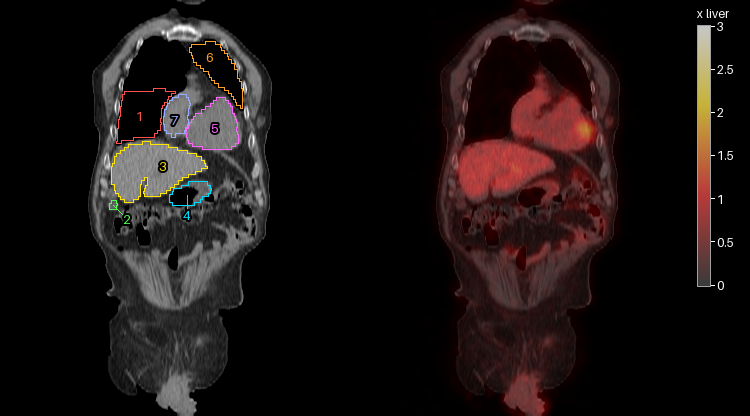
18F-FDG PET/CT, coronal reformat; CT on the left, PET fused with CT on the right.
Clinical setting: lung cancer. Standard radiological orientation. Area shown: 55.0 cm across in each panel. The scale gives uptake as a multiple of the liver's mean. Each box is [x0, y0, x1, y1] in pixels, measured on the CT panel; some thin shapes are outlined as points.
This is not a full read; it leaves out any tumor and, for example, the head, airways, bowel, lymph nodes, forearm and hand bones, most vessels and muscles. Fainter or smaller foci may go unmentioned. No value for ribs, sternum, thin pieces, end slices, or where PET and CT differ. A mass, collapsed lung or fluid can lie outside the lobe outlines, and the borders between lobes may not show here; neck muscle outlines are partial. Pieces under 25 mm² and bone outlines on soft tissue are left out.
The plane lies in the front part of the trunk.
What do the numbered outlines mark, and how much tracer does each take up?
1: right middle lobe, mean uptake 0.1 times the liver's
2: gallbladder
3: liver, mean uptake on this slice 0.9 times the whole liver's mean
4: stomach, mean uptake 0.4 times the liver's
5: right ventricle, mean uptake 0.8 times the liver's
6: left upper lobe, mean uptake 0.1 times the liver's
7: right atrium, mean uptake 0.8 times the liver's
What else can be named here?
Right upper lobe: [124, 38, 188, 90]; mean uptake 0.1 times the liver's
Aorta: [189, 75, 193, 90]
Sternum: [167, 25, 199, 40]
Right ribs: [137, 41, 142, 49] and [126, 59, 130, 68] and [119, 78, 123, 90] and [114, 100, 119, 112] and [111, 125, 116, 137] and [104, 153, 108, 162]
Left ribs: [235, 63, 239, 71] and [243, 81, 246, 93] and [244, 106, 248, 118] and [249, 134, 253, 146]